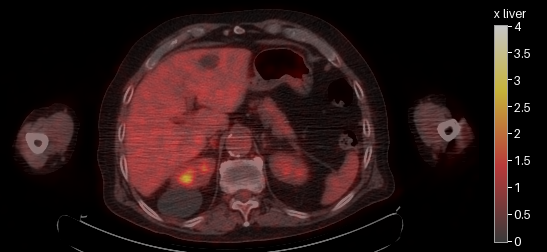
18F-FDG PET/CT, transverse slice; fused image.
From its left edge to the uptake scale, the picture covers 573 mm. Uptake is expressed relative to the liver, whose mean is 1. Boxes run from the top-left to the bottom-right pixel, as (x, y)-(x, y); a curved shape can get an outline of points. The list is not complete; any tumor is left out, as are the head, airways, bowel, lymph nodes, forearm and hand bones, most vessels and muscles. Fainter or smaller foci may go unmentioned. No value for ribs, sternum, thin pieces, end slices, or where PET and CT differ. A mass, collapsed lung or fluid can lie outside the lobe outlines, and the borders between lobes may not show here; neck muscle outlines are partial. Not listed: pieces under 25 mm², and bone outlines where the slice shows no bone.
Abdominal level.
Structures:
- Left adrenal gland: (261, 135)-(267, 146)
- Right adrenal gland: (205, 136)-(215, 149)
- Left kidney: (269, 153)-(306, 185); mean uptake 0.9 times the liver's
- Right kidney: (172, 158)-(214, 192); mean uptake 1.4 times the liver's
- Liver: (125, 47)-(251, 195); mean uptake on this slice 1.0 times the whole liver's mean
- Pancreas: (253, 97)-(296, 146); mean uptake 0.7 times the liver's
- Spleen: (320, 153)-(358, 204); mean uptake 0.8 times the liver's
- Stomach: (248, 47)-(313, 95); mean uptake 0.3 times the liver's
- Aorta: (225, 129)-(251, 155); mean uptake 0.8 times the liver's
- Inferior vena cava: (206, 128)-(217, 136)
- Portal and splenic vein: (187, 94)-(194, 108) and (182, 114)-(192, 121) and (271, 129)-(281, 137)
- Left deep back muscles: (251, 207)-(293, 226); mean uptake 0.4 times the liver's
- Right deep back muscles: (200, 210)-(239, 232); mean uptake 0.4 times the liver's
- Left humerus: (438, 119)-(459, 140); mean uptake 0.2 times the liver's
- Right humerus: (26, 133)-(48, 153); mean uptake 0.3 times the liver's
- Vertebrae (parts of two levels): (221, 160)-(261, 187) and (221, 178)-(263, 192) and (238, 180)-(250, 184) and outline (236, 201) (241, 203) (255, 201) (258, 204) (248, 211) (246, 215) (247, 225) (244, 224) (246, 220) (242, 212) (239, 209) (232, 208) (233, 203)
- Right ribs: (123, 86)-(132, 103) and (118, 124)-(124, 140) and (120, 157)-(127, 179) and (139, 200)-(160, 220) and (184, 217)-(203, 226)
- Left ribs: (331, 56)-(338, 64) and (354, 82)-(363, 99) and (364, 120)-(369, 135) and (364, 146)-(371, 166) and (333, 192)-(353, 210) and (286, 210)-(308, 217)
Increased uptake in or close to the right kidney lies at (181, 174)-(190, 182); peak uptake 2.7 times the liver's mean.